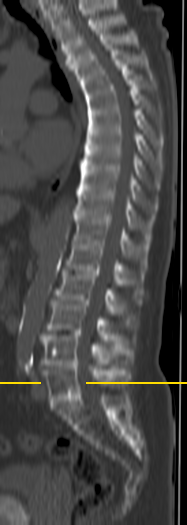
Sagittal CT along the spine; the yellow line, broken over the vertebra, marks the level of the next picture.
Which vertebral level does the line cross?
The slice is at L5.
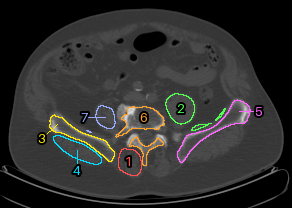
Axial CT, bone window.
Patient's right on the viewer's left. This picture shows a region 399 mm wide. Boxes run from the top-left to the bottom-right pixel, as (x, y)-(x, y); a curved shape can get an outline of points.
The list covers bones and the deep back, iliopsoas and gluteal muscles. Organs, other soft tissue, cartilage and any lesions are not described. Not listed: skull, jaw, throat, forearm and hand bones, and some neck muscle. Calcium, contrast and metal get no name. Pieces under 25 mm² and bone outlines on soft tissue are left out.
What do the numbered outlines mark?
1: right deep back muscles
2: left iliopsoas
3: right ilium
4: right gluteus medius
5: left ilium
6: L5 vertebra
7: right psoas
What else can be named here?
Sacrum: (173, 133)-(180, 140)
Left deep back muscles: (150, 150)-(174, 175)
Left gluteus medius: (190, 125)-(243, 161)